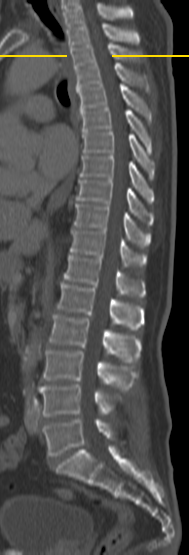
The yellow line on this side view shows where the following axial slice lies.
The line crosses the T3 vertebral body.
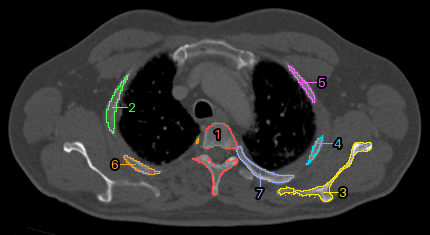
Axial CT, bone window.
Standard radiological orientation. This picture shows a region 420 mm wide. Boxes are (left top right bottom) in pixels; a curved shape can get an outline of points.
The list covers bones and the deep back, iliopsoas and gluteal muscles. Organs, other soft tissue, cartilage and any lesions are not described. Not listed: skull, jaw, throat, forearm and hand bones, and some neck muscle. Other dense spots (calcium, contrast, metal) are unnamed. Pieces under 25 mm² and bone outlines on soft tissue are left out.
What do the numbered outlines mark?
1: T3
2: right rib 2
3: left scapula
4: left rib 3
5: left rib 2
6: right rib 3
7: left rib 4
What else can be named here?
Part of T4: (240 169 251 179)
Sternum: (186 39 241 67)
Right scapula: outline 72,141 81,142 92,163 110,179 142,180 157,193 143,185 133,188 115,185 111,199 100,200 97,196 105,191 106,184 79,152 64,150 65,142
Left paraspinal muscles: (221 171 251 196)
Right paraspinal muscles: (178 166 210 194)